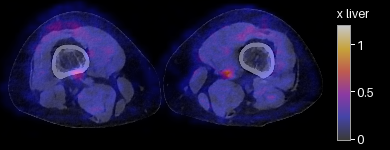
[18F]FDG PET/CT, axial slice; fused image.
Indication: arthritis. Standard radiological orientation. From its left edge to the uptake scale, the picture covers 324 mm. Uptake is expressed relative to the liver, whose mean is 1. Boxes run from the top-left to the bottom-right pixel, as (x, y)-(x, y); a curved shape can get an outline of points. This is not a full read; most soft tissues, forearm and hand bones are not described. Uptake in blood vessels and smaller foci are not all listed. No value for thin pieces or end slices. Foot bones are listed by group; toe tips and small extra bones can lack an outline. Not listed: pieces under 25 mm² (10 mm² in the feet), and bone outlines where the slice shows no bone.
The slice passes through the thighs.
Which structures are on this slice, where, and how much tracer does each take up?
[{"structure": "left femur", "location": "(239, 41)-(275, 77)", "uptake": "mean uptake 0.1 times the liver's"}, {"structure": "right femur", "location": "(52, 43)-(89, 77)", "uptake": "mean uptake 0.1 times the liver's"}]